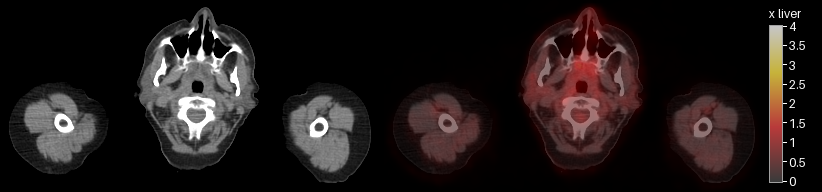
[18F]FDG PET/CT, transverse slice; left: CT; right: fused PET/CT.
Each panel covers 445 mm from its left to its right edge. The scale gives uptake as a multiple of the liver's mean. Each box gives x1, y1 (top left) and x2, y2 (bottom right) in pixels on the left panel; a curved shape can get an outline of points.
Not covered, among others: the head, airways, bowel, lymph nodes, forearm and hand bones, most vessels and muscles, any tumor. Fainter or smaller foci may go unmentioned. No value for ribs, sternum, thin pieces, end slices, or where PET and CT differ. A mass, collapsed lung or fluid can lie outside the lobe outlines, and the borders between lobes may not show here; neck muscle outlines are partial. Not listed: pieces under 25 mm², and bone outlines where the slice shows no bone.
Level of the upper cervical spine.
[{"structure": "left humerus", "location": "x1=310 y1=117 x2=327 y2=137", "uptake": "about 0.3 x liver"}, {"structure": "right humerus", "location": "x1=54 y1=114 x2=72 y2=132", "uptake": "about 0.3 x liver"}, {"structure": "cervical vertebra", "location": "x1=178 y1=97 x2=214 y2=138"}]
Focal uptake at the level of the upper neck, near the midline, in front of the spine, at x1=192 y1=62 x2=205 y2=69: up to 1.6 x liver.